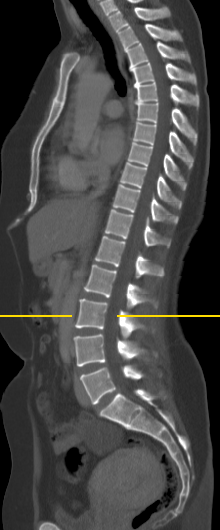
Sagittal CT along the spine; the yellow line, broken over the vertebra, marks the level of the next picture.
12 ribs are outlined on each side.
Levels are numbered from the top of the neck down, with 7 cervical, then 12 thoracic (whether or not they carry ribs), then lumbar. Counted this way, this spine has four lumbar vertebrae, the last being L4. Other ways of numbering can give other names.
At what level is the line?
The line crosses the L2 vertebral body.
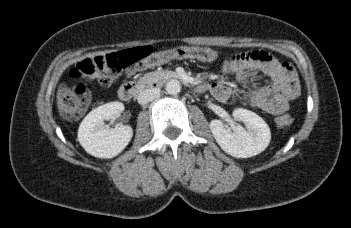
Axial CT, soft-tissue window.
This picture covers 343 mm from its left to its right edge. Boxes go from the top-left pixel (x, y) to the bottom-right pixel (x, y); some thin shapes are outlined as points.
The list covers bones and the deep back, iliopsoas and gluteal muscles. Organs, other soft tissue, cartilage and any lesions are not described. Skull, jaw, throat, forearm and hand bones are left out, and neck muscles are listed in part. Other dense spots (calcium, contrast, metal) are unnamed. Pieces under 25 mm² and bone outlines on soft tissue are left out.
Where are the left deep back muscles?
At (181, 146) to (237, 191).
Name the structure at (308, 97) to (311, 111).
Left 10th rib.
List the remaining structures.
L2 vertebra: (140, 98) to (205, 154)
Right psoas: (135, 110) to (150, 143)
Right 11th rib: (57, 129) to (65, 142)
Left psoas: (191, 107) to (208, 136)
Right deep back muscles: (112, 153) to (173, 194)
Left 11th rib: (285, 138) to (293, 151)